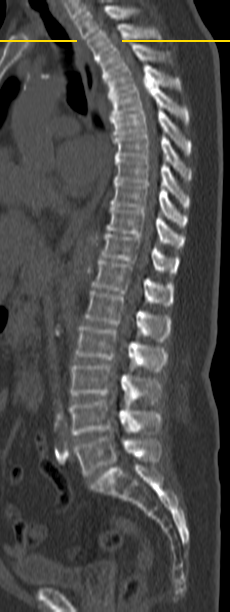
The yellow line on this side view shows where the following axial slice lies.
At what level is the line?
The line runs through the body of T2.
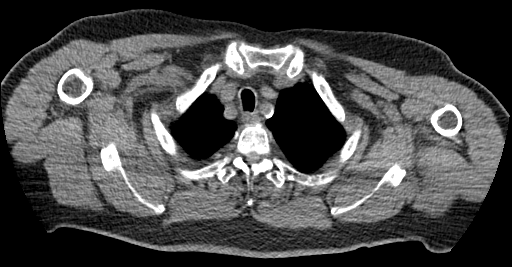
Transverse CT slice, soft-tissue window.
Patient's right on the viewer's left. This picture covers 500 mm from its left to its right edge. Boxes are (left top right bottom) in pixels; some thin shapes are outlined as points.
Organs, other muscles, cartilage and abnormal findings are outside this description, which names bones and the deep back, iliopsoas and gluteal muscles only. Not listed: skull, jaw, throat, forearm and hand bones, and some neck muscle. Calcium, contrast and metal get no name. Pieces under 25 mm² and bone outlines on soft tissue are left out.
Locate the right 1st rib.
Outline 215,66 217,68 211,82 187,108 178,111 178,98 191,92 203,73.
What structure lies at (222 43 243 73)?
Right clavicle.
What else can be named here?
Left 1st rib: outline 314,73 327,83 334,100 344,112 344,120 338,120 320,96 314,85
Right 3rd rib: outline 226,158 229,158 229,160 211,176 189,177 181,173 183,170 184,172 195,172
Sternum: (238 44 294 68)
Left scapula: outline 396,163 404,170 397,185 385,182 368,200 365,199 341,213 332,212 334,208 350,206 365,197 369,189 375,188
Right 2nd rib: (152 115 174 152)
Left clavicle: (287 50 304 77)
Right humerus: (58 68 92 103)
Left 2nd rib: (341 132 359 160)
Left humerus: (431 104 461 136)
Right scapula: outline 110,142 115,146 129,184 139,188 139,193 146,197 145,201 161,205 162,210 157,212 145,205 144,200 141,201 131,192 117,170 106,170 101,151
Left 3rd rib: outline 273,159 309,177 323,174 331,174 334,177 325,183 301,183 285,176
Part of T3: (218 167 234 180) and (268 170 283 186) and (254 160 271 171) and (234 158 247 168)
T2 vertebra: (238 127 268 152) and (252 166 259 174) and (247 198 253 205)
Left deep back muscles: (255 178 287 211)
Right deep back muscles: (211 175 245 208)